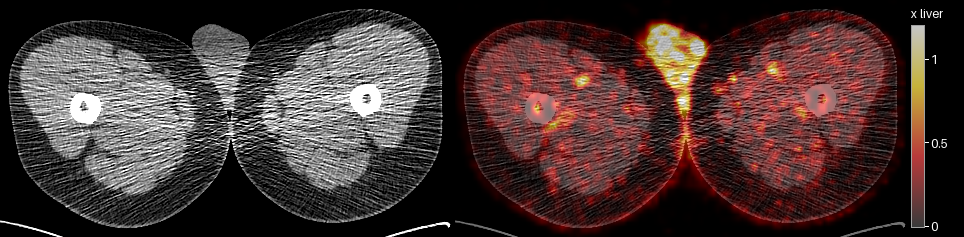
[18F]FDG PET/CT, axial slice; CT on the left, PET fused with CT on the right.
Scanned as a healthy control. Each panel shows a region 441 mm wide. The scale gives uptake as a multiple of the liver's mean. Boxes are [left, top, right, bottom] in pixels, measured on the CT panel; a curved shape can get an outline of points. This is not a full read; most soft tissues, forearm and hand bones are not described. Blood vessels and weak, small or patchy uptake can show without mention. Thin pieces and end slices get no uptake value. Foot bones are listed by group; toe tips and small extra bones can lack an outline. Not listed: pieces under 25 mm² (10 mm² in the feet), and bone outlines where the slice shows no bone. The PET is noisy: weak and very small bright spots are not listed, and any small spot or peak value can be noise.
Thighs.
Left femur [349, 83, 381, 116]: mean uptake 0.2 times the liver's. Right femur, [70, 92, 101, 124], mean uptake 0.3 times the liver's.
Increased uptake between the thighs covers [190, 24, 250, 86] (peak over 1.2 x liver, where the scale ends).